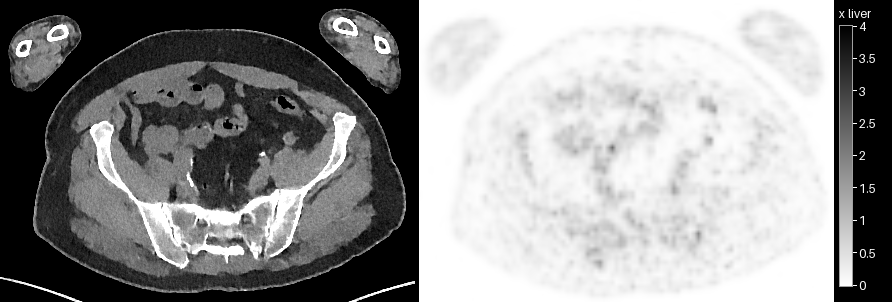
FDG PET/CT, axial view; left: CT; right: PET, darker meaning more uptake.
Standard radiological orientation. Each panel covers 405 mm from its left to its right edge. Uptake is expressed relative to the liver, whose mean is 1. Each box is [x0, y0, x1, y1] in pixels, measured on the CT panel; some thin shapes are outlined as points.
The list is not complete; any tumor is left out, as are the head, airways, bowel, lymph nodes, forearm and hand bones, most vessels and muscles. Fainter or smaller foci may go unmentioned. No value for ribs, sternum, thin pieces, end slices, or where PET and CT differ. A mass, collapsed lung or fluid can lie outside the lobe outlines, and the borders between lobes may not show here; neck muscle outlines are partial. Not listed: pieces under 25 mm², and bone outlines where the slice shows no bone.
The slice passes through the pelvis.
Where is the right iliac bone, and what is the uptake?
Outline 101,120 112,125 109,151 115,171 141,200 160,203 169,230 186,257 183,267 156,254 138,206 100,170 90,128; about 0.6 x liver.
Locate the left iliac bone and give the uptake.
Outline 336,112 355,117 346,140 343,162 307,191 301,202 291,244 268,257 265,248 275,221 279,192 300,188 327,164 335,145 333,117; about 0.5 x liver.
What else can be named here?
Sacrum: [162, 194, 277, 260]; about 0.6 x liver
Right iliac artery: [174, 149, 191, 180]; about 0.8 x liver
Left iliac vein: [254, 163, 270, 185]
Left iliac artery: [284, 133, 294, 143]
Left gluteus minimus: [338, 149, 350, 171]
Right gluteus medius: [69, 158, 147, 243]; about 0.3 x liver
Right paraspinal muscles: [194, 254, 222, 273]; about 0.3 x liver
Right iliopsoas muscle: [112, 143, 173, 200]; about 0.2 x liver
Right gluteus minimus: outline 87,143 93,146 97,168 105,179 116,187 117,191 95,179 89,169 86,154
Left iliopsoas muscle: [271, 124, 336, 186]; about 0.2 x liver
Left gluteus medius: outline 360,140 367,144 370,170 364,194 310,233 301,234 298,226 305,210 321,190 351,166 355,144; about 0.2 x liver
Left paraspinal muscles: [232, 255, 257, 271]; about 0.3 x liver
Left gluteus maximus: outline 358,209 367,209 370,220 356,234 313,259 274,266 275,261 293,254 301,244 324,234; about 0.2 x liver
Right gluteus maximus: outline 74,217 91,221 107,234 159,261 165,269 163,273 149,274 101,253 72,229; about 0.2 x liver
Right iliac vein: [177, 181, 190, 196]